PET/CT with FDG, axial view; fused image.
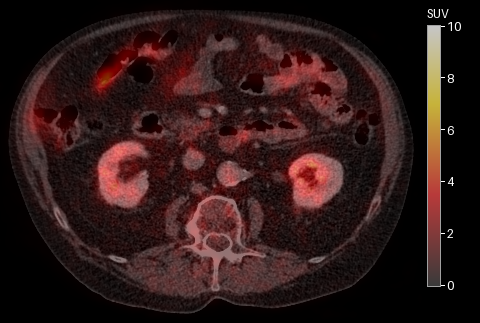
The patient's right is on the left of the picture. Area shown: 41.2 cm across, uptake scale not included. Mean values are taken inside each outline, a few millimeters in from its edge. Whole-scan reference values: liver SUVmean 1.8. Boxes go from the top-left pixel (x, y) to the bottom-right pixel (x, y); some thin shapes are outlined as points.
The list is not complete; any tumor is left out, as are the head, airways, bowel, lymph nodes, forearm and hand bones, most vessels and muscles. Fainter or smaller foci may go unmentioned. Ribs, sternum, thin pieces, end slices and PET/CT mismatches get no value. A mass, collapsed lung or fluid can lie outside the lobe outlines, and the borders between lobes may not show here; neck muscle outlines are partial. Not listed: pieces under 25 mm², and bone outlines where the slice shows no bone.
Abdomen.
The left kidney is at (289, 153) to (343, 208), SUVmean 2.5, above the liver. The right kidney is at (98, 141) to (148, 206), SUVmean 2.8, above the liver. The pancreas is at (169, 116) to (208, 138), SUVmean 1.2, below the liver. Aorta (216, 161) to (242, 186): SUVmean 1.9, similar to the liver. Inferior vena cava (183, 149) to (203, 169): SUVmean 1.4, below the liver. Left deep back muscles, (223, 255) to (297, 292), SUVmean 0.9. Right deep back muscles, (132, 255) to (209, 294), SUVmean 1.0. Left psoas, (249, 199) to (260, 237), SUVmean 0.9. The right psoas is at (166, 204) to (175, 235). Vertebra, outline (209, 196) (223, 196) (234, 201) (242, 224) (240, 243) (265, 255) (246, 254) (239, 262) (223, 255) (217, 264) (217, 291) (212, 289) (212, 256) (186, 246) (191, 246) (196, 240) (193, 213), SUVmean 1.6. Right ribs at (53, 206) to (68, 228) and (109, 255) to (125, 262). Left ribs: (367, 196) to (380, 217) and (310, 256) to (325, 262).
Increased uptake in or close to the left kidney lies at (307, 161) to (317, 168); peak SUV 4.9 in this picture. Increased uptake in or close to the right kidney lies at (111, 184) to (116, 189); peak SUV 4.3 in this picture.
There is increased uptake outside the named organs at (100, 73) to (110, 85) (peak SUV 5.0 in this picture).